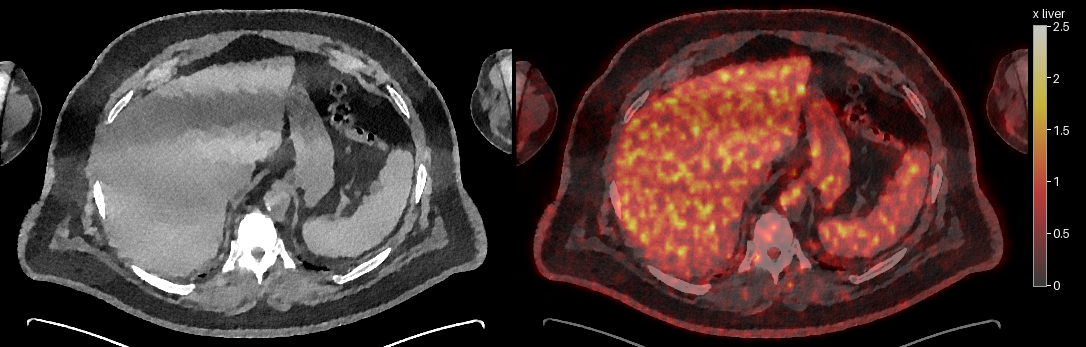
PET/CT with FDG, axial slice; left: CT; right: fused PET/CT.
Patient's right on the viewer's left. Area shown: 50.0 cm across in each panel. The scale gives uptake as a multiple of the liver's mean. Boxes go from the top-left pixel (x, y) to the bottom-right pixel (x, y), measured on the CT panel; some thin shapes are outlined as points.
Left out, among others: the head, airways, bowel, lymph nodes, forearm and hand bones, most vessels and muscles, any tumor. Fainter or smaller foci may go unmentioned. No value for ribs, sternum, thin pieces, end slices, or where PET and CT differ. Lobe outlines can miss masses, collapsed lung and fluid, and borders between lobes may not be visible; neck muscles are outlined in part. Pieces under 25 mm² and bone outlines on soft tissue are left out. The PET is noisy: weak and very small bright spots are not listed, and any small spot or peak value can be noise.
Abdomen.
| Structure | Location | Uptake |
|---|---|---|
| liver | (101, 56) to (294, 276) | here 1.0 times the whole liver's mean |
| spleen | (302, 150) to (413, 258) | mean uptake 0.8 times the liver's |
| stomach | (285, 84) to (334, 205) | mean uptake 0.8 times the liver's; in or next to it: peak above 2.5 times the liver's mean, the top of the scale |
| aorta | (264, 186) to (289, 213) | mean uptake 1.0 times the liver's |
| inferior vena cava | (221, 179) to (243, 198) | mean uptake 0.8 times the liver's |
| portal and splenic vein | (341, 194) to (347, 207) | - |
| left deep back muscles | (264, 269) to (320, 304) | mean uptake 0.3 times the liver's |
| right deep back muscles | (198, 271) to (256, 307) | mean uptake 0.2 times the liver's |
| vertebrae (parts of two levels) | (238, 214) to (275, 264) and (244, 262) to (272, 282) | mean uptake 0.5 times the liver's |
| right ribs | (107, 97) to (130, 122) and (94, 180) to (103, 217) and (220, 243) to (239, 273) and outline (132, 265) (172, 285) (193, 285) (193, 288) (186, 294) (163, 290) (138, 276) | - |
| left ribs | (389, 88) to (408, 116) and (417, 164) to (425, 200) and (276, 241) to (296, 268) and outline (389, 248) (387, 256) (370, 270) (344, 282) (333, 279) (334, 275) (350, 274) (358, 266) | - |